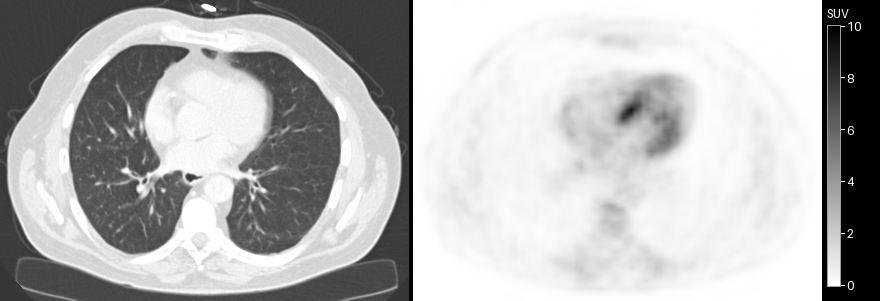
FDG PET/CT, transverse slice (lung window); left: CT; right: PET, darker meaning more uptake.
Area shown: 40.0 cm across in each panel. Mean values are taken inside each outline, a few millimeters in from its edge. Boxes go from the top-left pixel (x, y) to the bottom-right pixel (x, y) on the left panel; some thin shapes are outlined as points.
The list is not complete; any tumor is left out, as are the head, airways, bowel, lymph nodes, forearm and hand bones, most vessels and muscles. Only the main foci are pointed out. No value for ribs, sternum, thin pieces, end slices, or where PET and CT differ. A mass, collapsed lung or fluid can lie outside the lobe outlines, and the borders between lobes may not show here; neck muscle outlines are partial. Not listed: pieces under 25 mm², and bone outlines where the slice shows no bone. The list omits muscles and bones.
The slice passes through the chest.
Anatomy and uptake:
Left lower lobe: (226, 150) to (339, 253); SUVmean 0.4
Right lower lobe: (72, 150) to (190, 253); SUVmean 0.4
Right middle lobe: (69, 45) to (188, 172); SUVmean 0.3
Left upper lobe: (225, 51) to (339, 159) and (202, 48) to (217, 59); SUVmean 0.5
Right upper lobe: (129, 45) to (150, 49)
Myocardium: outline (245, 79) (261, 85) (267, 96) (268, 115) (259, 138) (251, 146) (238, 149) (235, 143) (251, 130) (257, 118) (258, 105) (254, 94) (250, 90) (238, 92) (222, 115) (212, 115) (206, 112) (206, 107) (229, 85); SUVmean 5.2
Left atrium: (166, 131) to (231, 173); SUVmean 1.8
Right atrium: (142, 88) to (174, 144); SUVmean 1.9
Left ventricle: (203, 91) to (257, 144); SUVmean 3.5
Right ventricle: (175, 68) to (236, 106); SUVmean 1.7
Aorta: (175, 105) to (204, 138) and (203, 174) to (233, 201); SUVmean 1.6